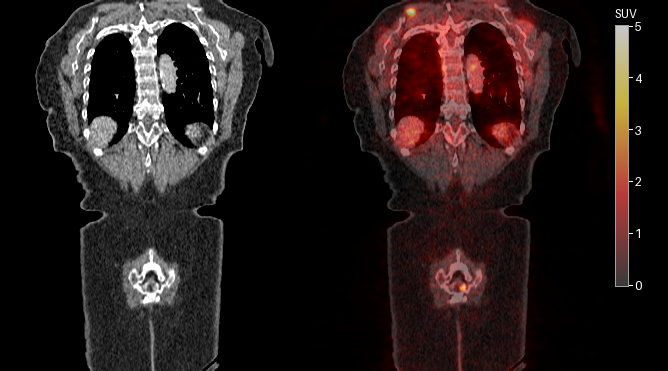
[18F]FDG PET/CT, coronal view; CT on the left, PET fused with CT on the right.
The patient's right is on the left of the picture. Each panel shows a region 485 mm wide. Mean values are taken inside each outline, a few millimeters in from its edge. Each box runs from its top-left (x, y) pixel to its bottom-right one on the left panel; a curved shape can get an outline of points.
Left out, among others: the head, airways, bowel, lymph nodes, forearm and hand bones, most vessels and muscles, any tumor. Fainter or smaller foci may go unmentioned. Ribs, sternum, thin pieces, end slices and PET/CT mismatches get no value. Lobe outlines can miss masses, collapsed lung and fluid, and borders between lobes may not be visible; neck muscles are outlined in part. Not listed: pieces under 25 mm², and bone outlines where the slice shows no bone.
The plane lies in the back part of the trunk.
The liver is at (90, 116) to (117, 145), SUVmean 1.9. The left lower lobe is at (157, 30) to (212, 143), SUVmean 0.6. Right lower lobe (87, 34) to (134, 140): SUVmean 0.9. The left upper lobe is at (165, 22) to (202, 50), SUVmean 0.7. Spleen at (185, 124) to (200, 140). The aorta is at (159, 52) to (176, 95), SUVmean 1.7. The left deep back muscles are at (151, 139) to (192, 184) and (145, 4) to (162, 21), SUVmean 0.7. Right deep back muscles (107, 139) to (144, 186) and (121, 7) to (139, 23) and (137, 253) to (146, 261): SUVmean 0.5. Right gluteus maximus (122, 266) to (137, 306): SUVmean 0.6. The sacrum and coccyx are at (128, 251) to (174, 303), SUVmean 0.8. Left scapula: outline (187, 4) (201, 7) (197, 11) (197, 18) (202, 22) (208, 22) (214, 26) (213, 29) (218, 36) (218, 48) (225, 51) (225, 57) (223, 59) (216, 48) (217, 37) (213, 33) (212, 28) (204, 23) (199, 23) (194, 11) (190, 10). The right scapula is at outline (93, 19) (94, 21) (90, 33) (87, 33) (81, 42) (80, 40) (79, 41) (79, 53) (77, 54) (78, 59) (76, 60) (76, 68) (73, 70) (72, 66) (77, 50) (76, 43) (82, 34) (83, 36) (85, 32) (90, 29). Vertebrae (parts of 11 levels), (140, 4) to (142, 10) and (140, 17) to (145, 25) and (145, 21) to (159, 31) and (124, 24) to (141, 35) and (134, 37) to (153, 51) and (135, 54) to (153, 66) and (136, 66) to (155, 80) and (138, 79) to (158, 91) and (136, 94) to (160, 106) and (137, 107) to (159, 119) and (136, 122) to (161, 145) and (155, 142) to (158, 145) and (138, 144) to (140, 147) and (145, 154) to (150, 166), SUVmean 1.4. The right ribs are at (96, 24) to (122, 38) and (129, 37) to (134, 44) and (87, 49) to (92, 59) and (131, 51) to (134, 55) and (84, 66) to (90, 74) and (83, 79) to (88, 89) and (83, 94) to (87, 104) and (134, 107) to (136, 111) and (82, 111) to (86, 119) and (128, 124) to (134, 132) and (83, 129) to (88, 138) and (93, 148) to (101, 155). Left ribs at (161, 19) to (173, 27) and (184, 22) to (198, 31) and (152, 36) to (156, 42) and (199, 37) to (207, 46) and (206, 52) to (212, 59) and (209, 66) to (214, 74) and (212, 81) to (215, 91) and (213, 99) to (217, 110) and (160, 105) to (162, 111) and (213, 122) to (217, 132) and (162, 124) to (168, 132) and (199, 146) to (206, 153).
A focus of increased uptake lies in the lower neck or upper chest, right of the midline, at (100, 9) to (106, 14); peak above SUV 5, the top of the scale.